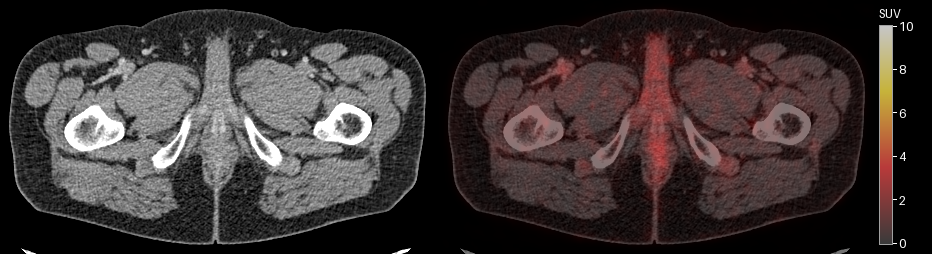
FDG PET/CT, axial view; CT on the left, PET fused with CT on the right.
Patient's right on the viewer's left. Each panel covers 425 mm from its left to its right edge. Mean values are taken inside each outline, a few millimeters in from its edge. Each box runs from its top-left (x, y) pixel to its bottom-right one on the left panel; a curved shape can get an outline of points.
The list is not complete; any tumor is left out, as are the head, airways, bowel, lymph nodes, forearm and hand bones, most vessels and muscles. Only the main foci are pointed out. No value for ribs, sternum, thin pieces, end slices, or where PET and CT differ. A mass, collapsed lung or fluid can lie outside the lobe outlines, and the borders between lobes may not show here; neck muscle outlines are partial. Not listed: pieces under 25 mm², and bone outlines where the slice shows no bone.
Pelvis.
Anatomy and uptake:
Left gluteus maximus: (264, 159) to (373, 215); mean SUV 0.5
Right gluteus maximus: (55, 161) to (171, 215); mean SUV 0.4
Right iliopsoas muscle: (98, 88) to (110, 107)
Left ischiopubic ramus and ischium: outline (244, 115) (248, 116) (257, 132) (279, 150) (279, 164) (274, 166) (257, 154) (244, 126); mean SUV 0.8
Right ischiopubic ramus and ischium: outline (188, 115) (190, 127) (179, 154) (168, 166) (155, 166) (152, 156) (177, 137); mean SUV 0.8
Left femur: (314, 103) to (371, 144); mean SUV 0.6
Right femur: (64, 105) to (123, 151); mean SUV 0.9